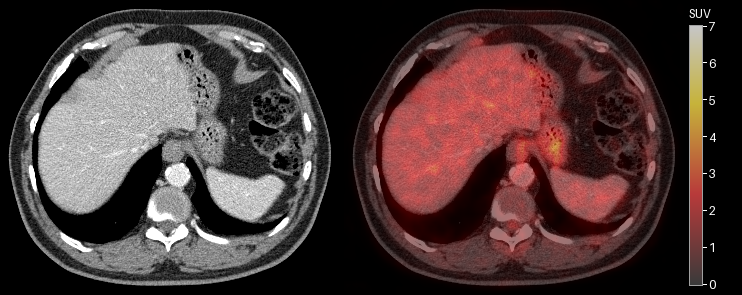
[18F]FDG PET/CT, transverse slice; CT on the left, PET fused with CT on the right.
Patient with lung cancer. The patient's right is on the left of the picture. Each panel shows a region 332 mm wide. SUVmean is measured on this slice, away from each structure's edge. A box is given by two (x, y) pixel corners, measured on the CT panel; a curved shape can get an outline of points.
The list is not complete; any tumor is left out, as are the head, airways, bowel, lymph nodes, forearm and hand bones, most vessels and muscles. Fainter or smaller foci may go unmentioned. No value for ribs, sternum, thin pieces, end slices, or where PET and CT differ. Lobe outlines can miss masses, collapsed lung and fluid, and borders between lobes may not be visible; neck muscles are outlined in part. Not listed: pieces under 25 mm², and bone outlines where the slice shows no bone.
Lower chest and upper abdomen.
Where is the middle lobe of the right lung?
Outline (79, 58) (86, 64) (86, 68) (79, 72) (63, 91) (51, 91) (56, 81).
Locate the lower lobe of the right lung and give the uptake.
Outline (159, 146) (160, 171) (150, 187) (137, 223) (123, 236) (107, 242) (77, 239) (51, 219) (37, 188) (36, 175) (47, 199) (57, 209) (73, 217) (87, 217) (104, 209) (124, 185) (133, 167) and outline (51, 92) (60, 92) (60, 94) (44, 113) (38, 127) (35, 149) (36, 171) (34, 171) (34, 132) (36, 131) (36, 124) (41, 119) (45, 100); mean SUV 0.4.
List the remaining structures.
Right ribs: (50, 61)-(69, 86) and (30, 113)-(38, 131) and (30, 166)-(35, 189) and (61, 233)-(90, 251)
Stomach with its contents: (176, 46)-(226, 163); mean SUV 2.0; in or next to it: SUV up to 4.2 here
Liver: (39, 43)-(197, 212); mean SUV 2.0
Left ribs: (284, 69)-(300, 91) and (304, 113)-(310, 131) and (304, 161)-(310, 179) and (270, 218)-(287, 236) and (198, 229)-(226, 242)
Aorta: (165, 163)-(189, 186); mean SUV 1.7
IVC: (141, 138)-(155, 149)
Spleen: (205, 167)-(284, 220); mean SUV 1.7
Right paraspinal muscles: (102, 241)-(163, 268); mean SUV 0.7
Vertebrae (parts of two levels): (148, 203)-(170, 220) and (176, 224)-(186, 232) and (148, 227)-(160, 232) and (147, 232)-(186, 249)
Lower lobe of the left lung: outline (188, 158) (200, 172) (213, 205) (225, 215) (250, 224) (277, 223) (263, 231) (246, 234) (222, 234) (211, 229) (199, 216) (191, 199) (198, 183) (188, 168)
Left paraspinal muscles: (173, 240)-(238, 266); mean SUV 0.8